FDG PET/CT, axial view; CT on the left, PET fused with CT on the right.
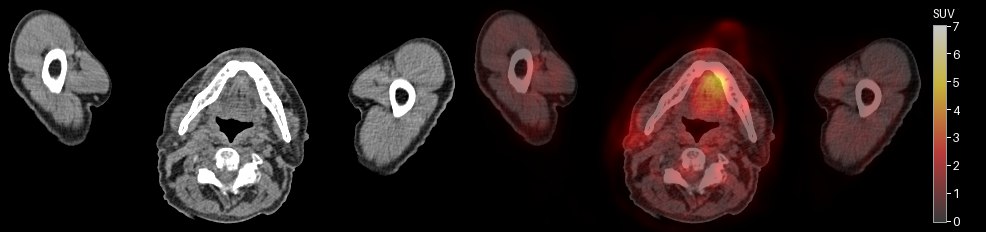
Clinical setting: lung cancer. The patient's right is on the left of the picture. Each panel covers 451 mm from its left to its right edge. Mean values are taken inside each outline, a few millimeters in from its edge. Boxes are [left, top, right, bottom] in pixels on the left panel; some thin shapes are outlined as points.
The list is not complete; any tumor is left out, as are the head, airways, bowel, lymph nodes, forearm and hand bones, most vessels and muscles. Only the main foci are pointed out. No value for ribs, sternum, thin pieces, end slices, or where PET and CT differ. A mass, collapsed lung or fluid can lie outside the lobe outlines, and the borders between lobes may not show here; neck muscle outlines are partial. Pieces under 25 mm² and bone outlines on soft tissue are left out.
Level of the upper cervical spine.
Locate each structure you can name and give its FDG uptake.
[{"structure": "left humerus", "location": "[390, 78, 414, 117]", "uptake": "mean SUV 0.8"}, {"structure": "right humerus", "location": "[42, 48, 66, 93]", "uptake": "mean SUV 0.7"}, {"structure": "cervical vertebrae (parts of two levels)", "location": "[215, 148, 238, 169] and [249, 154, 261, 167] and [240, 165, 256, 179] and [199, 170, 213, 182] and [231, 174, 253, 193] and [208, 176, 227, 193]", "uptake": "mean SUV 1.2"}]
There is a focus of increased uptake at the level of the upper neck, over 4 cm in front of the spine (SUV up to 5.0 here), at [233, 71, 262, 101].